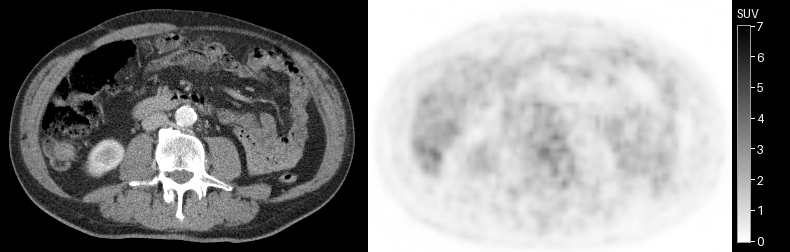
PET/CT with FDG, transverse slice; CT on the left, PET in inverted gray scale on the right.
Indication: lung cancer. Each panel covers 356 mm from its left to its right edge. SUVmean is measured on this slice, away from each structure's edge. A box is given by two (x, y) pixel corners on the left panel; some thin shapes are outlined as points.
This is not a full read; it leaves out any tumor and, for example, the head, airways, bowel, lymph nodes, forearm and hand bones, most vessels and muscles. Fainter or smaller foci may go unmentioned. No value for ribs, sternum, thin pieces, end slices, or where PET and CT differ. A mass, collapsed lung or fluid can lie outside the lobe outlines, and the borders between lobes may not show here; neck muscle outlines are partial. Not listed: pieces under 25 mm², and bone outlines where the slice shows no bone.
Abdomen.
[{"structure": "right kidney", "location": "(87, 139)-(123, 175)"}, {"structure": "aorta", "location": "(175, 106)-(195, 125)", "uptake": "SUVmean 1.8"}, {"structure": "inferior vena cava", "location": "(143, 111)-(166, 130)", "uptake": "SUVmean 1.3"}, {"structure": "left deep back muscles", "location": "(186, 191)-(252, 229)", "uptake": "SUVmean 0.9"}, {"structure": "right deep back muscles", "location": "(104, 190)-(175, 227)", "uptake": "SUVmean 0.8"}, {"structure": "left psoas", "location": "(207, 137)-(239, 179)", "uptake": "SUVmean 0.8"}, {"structure": "right psoas", "location": "(120, 134)-(152, 178)", "uptake": "SUVmean 1.1"}, {"structure": "vertebra", "location": "outline (169, 128) (199, 140) (203, 148) (203, 170) (213, 179) (231, 186) (226, 190) (207, 185) (205, 195) (200, 196) (191, 187) (184, 190) (180, 216) (176, 216) (180, 201) (178, 191) (172, 187) (164, 189) (160, 179) (149, 184) (161, 174) (178, 185) (195, 175) (186, 169) (161, 170) (156, 161) (156, 146) (160, 142) (158, 134) and (130, 182)-(139, 184)", "uptake": "SUVmean 2.3"}]